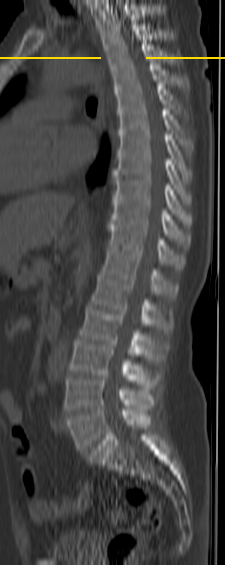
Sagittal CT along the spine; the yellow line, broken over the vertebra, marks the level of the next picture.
The slice is at T3.
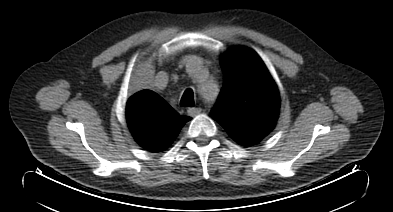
CT, axial slice, soft-tissue window.
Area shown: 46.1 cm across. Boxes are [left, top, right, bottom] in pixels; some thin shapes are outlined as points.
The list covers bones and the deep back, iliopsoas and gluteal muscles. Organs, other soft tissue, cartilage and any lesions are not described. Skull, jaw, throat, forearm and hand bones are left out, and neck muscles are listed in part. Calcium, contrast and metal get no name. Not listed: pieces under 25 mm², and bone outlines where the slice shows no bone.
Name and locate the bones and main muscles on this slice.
| Structure | Location |
|---|---|
| T3 | [188, 114, 215, 136] and outline 215,142 218,145 207,154 206,172 208,177 206,178 203,175 203,166 199,155 187,145 205,147 |
| part of T4 | [221, 149, 231, 157] and [176, 152, 184, 159] and [188, 142, 195, 145] |
| left rib 2 | outline 259,47 271,60 271,64 281,85 281,90 258,53 257,50 |
| left rib 3 | [265, 133, 280, 148] |
| left rib 4 | [224, 141, 246, 156] |
| right rib 2 | outline 133,58 126,84 126,99 121,122 117,116 118,101 126,73 |
| right rib 3 | [133, 150, 148, 159] |
| right rib 4 | [164, 142, 180, 160] |
| sternum | [165, 33, 219, 53] |
| left scapula | outline 317,124 327,126 329,130 318,134 310,147 293,162 293,174 283,175 274,168 255,167 258,159 283,161 294,157 308,145 |
| right scapula | outline 67,122 80,122 83,125 87,143 100,156 114,161 135,159 139,168 124,165 113,168 106,175 95,173 97,159 84,146 80,135 66,126 |
| left paraspinal muscles | [208, 152, 231, 174] |
| right paraspinal muscles | [173, 153, 200, 175] |